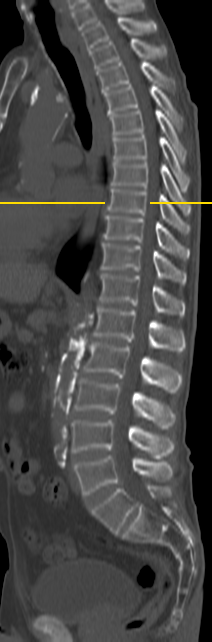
Sagittal CT along the spine; the yellow line, broken over the vertebra, marks the level of the next picture.
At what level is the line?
Level: T9.
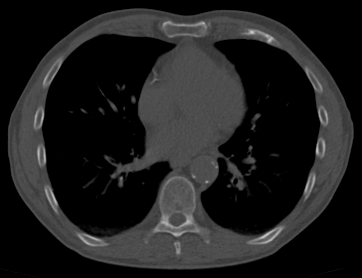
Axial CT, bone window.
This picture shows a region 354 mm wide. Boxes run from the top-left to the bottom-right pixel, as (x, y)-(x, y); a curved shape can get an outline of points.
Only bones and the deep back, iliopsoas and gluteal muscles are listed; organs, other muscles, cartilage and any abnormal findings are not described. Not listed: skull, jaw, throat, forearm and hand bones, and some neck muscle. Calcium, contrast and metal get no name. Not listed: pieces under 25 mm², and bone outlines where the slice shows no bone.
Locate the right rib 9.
At (78, 234)-(108, 245).
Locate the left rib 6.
At (318, 106)-(327, 127).
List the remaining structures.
Left rib 4: (265, 34)-(276, 44)
Right rib 6: (34, 108)-(43, 130)
Right rib 7: (38, 145)-(45, 167)
Part of T8: (174, 240)-(179, 253)
Right paraspinal muscles: (121, 235)-(173, 257)
Left paraspinal muscles: (183, 237)-(236, 259)
Left rib 7: (315, 138)-(324, 159)
T9: (145, 177)-(210, 242)
Left rib 9: (246, 226)-(282, 244)
Right rib 5: (43, 58)-(62, 87)
Sternum: (163, 21)-(206, 37)
Left rib 5: (306, 68)-(322, 93)
Left rib 8: (303, 174)-(314, 201)
Right rib 8: (44, 186)-(57, 213)